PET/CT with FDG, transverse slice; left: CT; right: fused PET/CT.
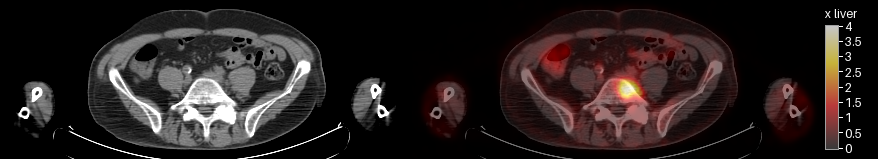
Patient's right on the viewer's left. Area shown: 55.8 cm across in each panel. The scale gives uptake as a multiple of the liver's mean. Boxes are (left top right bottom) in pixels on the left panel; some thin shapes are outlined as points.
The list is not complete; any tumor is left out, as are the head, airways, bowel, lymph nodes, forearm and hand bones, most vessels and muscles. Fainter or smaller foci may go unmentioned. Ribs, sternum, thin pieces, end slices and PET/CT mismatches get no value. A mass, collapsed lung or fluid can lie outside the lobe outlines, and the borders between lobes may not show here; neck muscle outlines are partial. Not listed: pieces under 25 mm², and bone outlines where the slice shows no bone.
The slice passes through the pelvis.
| Structure | Location | Uptake |
|---|---|---|
| left iliac artery | (214 67 224 74) | - |
| right iliac artery | (183 65 191 73) | - |
| left iliac vein | (204 71 223 82) | - |
| right iliac vein | (184 75 190 84) | - |
| left deep back muscles | (211 124 244 145) | mean uptake 0.3 times the liver's |
| right deep back muscles | (162 118 201 144) | mean uptake 0.4 times the liver's |
| left gluteus medius | outline 302,78 304,85 299,95 272,119 259,125 258,122 264,113 290,93 | mean uptake 0.2 times the liver's |
| right gluteus medius | outline 119,93 140,108 148,120 147,124 143,124 129,112 120,101 | mean uptake 0.2 times the liver's |
| left psoas | (229 68 253 95) | mean uptake 0.2 times the liver's |
| left iliopsoas | (255 94 272 103) | - |
| right psoas | (159 68 183 93) | mean uptake 0.3 times the liver's |
| left ilium | outline 303,60 309,64 308,71 298,79 290,92 276,100 259,116 254,131 249,136 245,128 248,112 282,94 291,82 298,63 | mean uptake 0.5 times the liver's |
| right ilium | outline 111,69 117,71 132,96 159,113 160,129 158,132 153,130 145,112 111,81 109,76 | mean uptake 0.4 times the liver's |
| vertebra | outline 199,79 214,81 235,104 230,107 221,101 188,104 205,118 212,115 218,107 222,107 228,116 229,121 219,118 213,120 208,126 206,137 204,126 199,120 185,119 189,111 187,108 181,110 172,108 185,97 194,82 | mean uptake 0.6 times the liver's away from the focus |
A focus of increased uptake lies at the edge of the spine, at (206 79 228 98); peak uptake 3.9 times the liver's mean. At the edge of a vertebra, degenerative change or muscle can take up FDG; infection, inflammation or a tumor can look the same.